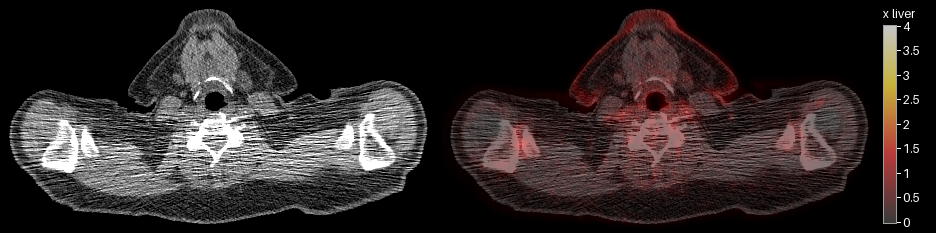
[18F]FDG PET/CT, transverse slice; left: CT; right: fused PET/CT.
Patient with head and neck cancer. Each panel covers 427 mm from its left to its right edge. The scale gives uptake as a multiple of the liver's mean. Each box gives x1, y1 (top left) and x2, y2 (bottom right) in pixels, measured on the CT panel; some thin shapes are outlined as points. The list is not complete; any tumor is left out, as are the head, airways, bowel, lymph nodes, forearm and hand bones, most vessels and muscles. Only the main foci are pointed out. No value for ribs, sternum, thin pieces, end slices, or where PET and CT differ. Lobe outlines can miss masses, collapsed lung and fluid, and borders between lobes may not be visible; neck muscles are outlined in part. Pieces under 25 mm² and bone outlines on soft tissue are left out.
Level of the middle cervical spine.
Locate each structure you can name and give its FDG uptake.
Left deep back muscles (part) x1=224 y1=152 x2=249 y2=176: mean uptake 0.3 times the liver's. The right deep back muscles (part) are at x1=182 y1=159 x2=204 y2=178, mean uptake 0.3 times the liver's. Left clavicle: x1=335 y1=125 x2=353 y2=147. Right clavicle at x1=80 y1=128 x2=98 y2=155. The left scapula is at x1=358 y1=113 x2=392 y2=170, mean uptake 0.3 times the liver's. Right scapula x1=43 y1=120 x2=79 y2=172: mean uptake 0.3 times the liver's. Cervical vertebra x1=187 y1=117 x2=243 y2=163: mean uptake 0.6 times the liver's.